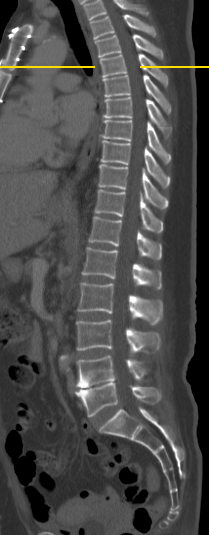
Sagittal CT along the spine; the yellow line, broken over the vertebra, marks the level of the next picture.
The line crosses the T5 vertebral body.
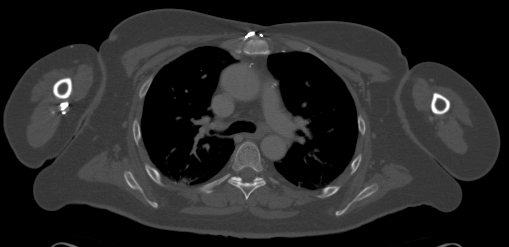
Axial CT, bone window.
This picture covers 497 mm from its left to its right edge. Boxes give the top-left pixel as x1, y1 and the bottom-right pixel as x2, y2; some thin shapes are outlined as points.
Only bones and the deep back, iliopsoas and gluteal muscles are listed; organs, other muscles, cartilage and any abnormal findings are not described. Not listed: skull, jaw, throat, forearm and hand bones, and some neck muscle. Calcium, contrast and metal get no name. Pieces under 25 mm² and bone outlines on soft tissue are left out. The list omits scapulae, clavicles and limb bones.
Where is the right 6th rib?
At x1=199 y1=174 x2=230 y2=192.
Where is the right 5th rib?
At x1=146 y1=166 x2=163 y2=185.
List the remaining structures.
Left 3rd rib: x1=358 y1=118 x2=365 y2=134
Left 2nd rib: x1=303 y1=48 x2=325 y2=62
Right 3rd rib: x1=140 y1=80 x2=150 y2=99
Left deep back muscles: x1=252 y1=188 x2=287 y2=208
Right deep back muscles: x1=208 y1=186 x2=242 y2=207
Left 5th rib: x1=315 y1=186 x2=337 y2=197
Left 4th rib: x1=351 y1=155 x2=360 y2=174
T5 vertebra: x1=234 y1=141 x2=262 y2=171 and x1=229 y1=178 x2=265 y2=197
Sternum: x1=239 y1=33 x2=270 y2=54
Right 4th rib: x1=134 y1=121 x2=140 y2=145